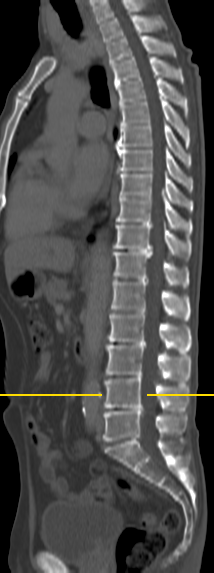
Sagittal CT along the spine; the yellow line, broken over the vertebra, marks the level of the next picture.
Level: L4.
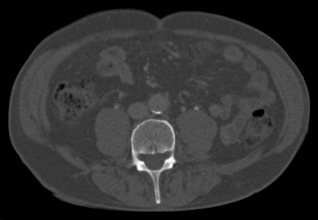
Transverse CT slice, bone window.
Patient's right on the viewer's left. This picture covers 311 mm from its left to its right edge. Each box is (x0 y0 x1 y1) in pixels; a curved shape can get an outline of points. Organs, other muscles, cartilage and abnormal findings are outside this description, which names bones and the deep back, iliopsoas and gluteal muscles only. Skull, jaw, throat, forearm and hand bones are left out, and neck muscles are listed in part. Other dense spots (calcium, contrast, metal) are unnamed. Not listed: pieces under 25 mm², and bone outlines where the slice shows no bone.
L4 vertebra: (129 118 175 202). Left deep back muscles: (163 167 218 203). Right deep back muscles at (94 172 152 203). Left psoas at (179 110 215 154). Right psoas at (96 109 128 157).